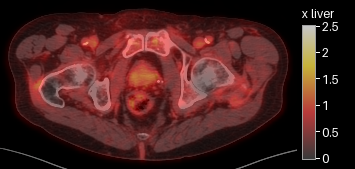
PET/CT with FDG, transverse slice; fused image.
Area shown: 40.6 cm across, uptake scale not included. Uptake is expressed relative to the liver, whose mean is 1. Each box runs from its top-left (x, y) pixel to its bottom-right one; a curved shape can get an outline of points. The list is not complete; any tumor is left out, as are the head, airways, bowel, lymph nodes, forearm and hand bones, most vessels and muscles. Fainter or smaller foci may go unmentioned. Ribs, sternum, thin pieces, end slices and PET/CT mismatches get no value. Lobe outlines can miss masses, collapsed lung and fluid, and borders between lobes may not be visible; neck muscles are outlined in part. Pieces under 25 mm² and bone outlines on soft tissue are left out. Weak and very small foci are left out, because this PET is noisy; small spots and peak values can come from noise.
The slice passes through the pelvis.
Outlined structures:
- Left femoral artery: (205, 36) to (212, 43)
- Right femoral artery: (81, 38) to (88, 44)
- Left femoral vein: (193, 37) to (204, 47); mean uptake 1.0 times the liver's
- Right femoral vein: (90, 37) to (97, 44)
- Left gluteus maximus: outline (253, 101) (258, 102) (256, 111) (244, 121) (219, 127) (165, 150) (158, 149) (156, 146) (156, 141) (164, 132) (183, 119) (203, 116) (219, 109); mean uptake 0.3 times the liver's
- Right gluteus maximus: (42, 107) to (131, 148); mean uptake 0.4 times the liver's
- Left iliopsoas: (213, 40) to (232, 65); mean uptake 0.5 times the liver's
- Right iliopsoas: (60, 45) to (82, 59); mean uptake 0.5 times the liver's
- Left hip bone around the acetabulum: (178, 51) to (205, 108); mean uptake 0.6 times the liver's
- Left pubic bone: (145, 29) to (175, 56); mean uptake 0.9 times the liver's
- Right ischium: (88, 78) to (110, 110); mean uptake 0.4 times the liver's
- Right pubic bone: (123, 33) to (143, 57); mean uptake 0.9 times the liver's
- Coccyx or lowest sacrum: (138, 132) to (148, 138)
- Left femur: (191, 57) to (235, 92); mean uptake 0.3 times the liver's
- Right femur: (38, 63) to (87, 106) and (90, 74) to (95, 84); mean uptake 0.3 times the liver's